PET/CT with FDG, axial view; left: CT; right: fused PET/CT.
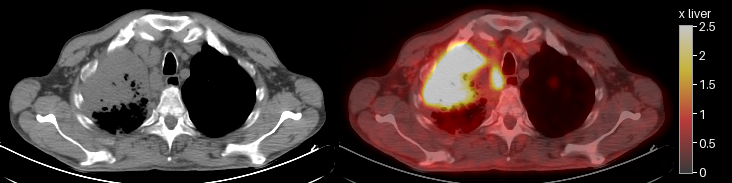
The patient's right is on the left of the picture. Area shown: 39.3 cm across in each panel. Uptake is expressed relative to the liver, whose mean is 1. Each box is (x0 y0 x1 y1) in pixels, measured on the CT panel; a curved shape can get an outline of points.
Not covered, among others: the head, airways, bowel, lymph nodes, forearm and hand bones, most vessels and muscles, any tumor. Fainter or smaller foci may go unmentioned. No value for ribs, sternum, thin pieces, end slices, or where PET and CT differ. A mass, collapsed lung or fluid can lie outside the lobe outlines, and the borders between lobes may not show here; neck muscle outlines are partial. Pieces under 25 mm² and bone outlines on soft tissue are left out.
The slice passes through the chest.
| Structure | Location | Uptake |
|---|---|---|
| left upper lobe | (182 45 254 137) | mean uptake 0.2 times the liver's |
| left deep back muscles | (174 135 197 153) | mean uptake 0.5 times the liver's |
| right deep back muscles | (137 135 166 157) | mean uptake 0.5 times the liver's |
| left clavicle | (184 26 202 41) | - |
| right clavicle | (138 30 152 39) | - |
| left scapula | outline 284,111 299,113 300,117 285,119 260,142 258,150 264,158 262,162 254,162 242,150 225,153 228,144 248,144 270,132 | - |
| right scapula | outline 48,114 55,117 63,134 86,150 106,151 114,159 82,163 86,154 77,144 63,136 53,123 37,119 38,115 | - |
| sternum | (142 14 192 31) | - |
| vertebrae (parts of two levels) | (157 88 183 113) and outline 160,117 170,131 181,117 183,123 195,134 179,133 169,145 162,135 145,133 143,130 155,124 | mean uptake 0.8 times the liver's |
| right ribs | (108 32 128 51) and (81 63 95 80) and (75 94 82 107) and (141 109 157 126) and (79 117 91 128) | - |
| left ribs | (207 33 227 54) and (240 62 254 75) and (256 89 262 99) and (246 112 257 126) and (185 114 192 126) | - |
An area of increased uptake lies in the chest, right of the midline, covering (82 42 148 109); peak above 2.5 times the liver's mean, the top of the scale. A focus of increased uptake lies in the chest, near the midline, at (151 64 165 90); peak above 2.5 times the liver's mean, the top of the scale.